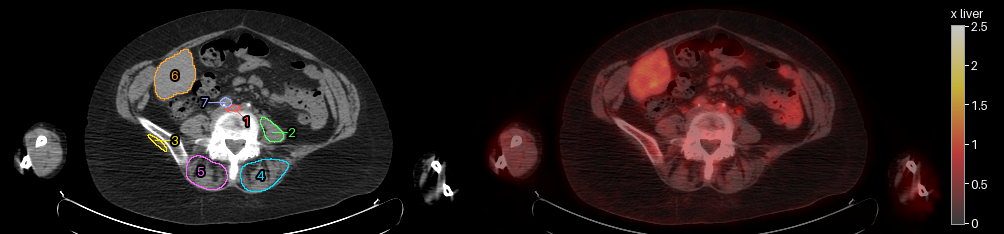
FDG PET/CT, axial view; CT on the left, PET fused with CT on the right.
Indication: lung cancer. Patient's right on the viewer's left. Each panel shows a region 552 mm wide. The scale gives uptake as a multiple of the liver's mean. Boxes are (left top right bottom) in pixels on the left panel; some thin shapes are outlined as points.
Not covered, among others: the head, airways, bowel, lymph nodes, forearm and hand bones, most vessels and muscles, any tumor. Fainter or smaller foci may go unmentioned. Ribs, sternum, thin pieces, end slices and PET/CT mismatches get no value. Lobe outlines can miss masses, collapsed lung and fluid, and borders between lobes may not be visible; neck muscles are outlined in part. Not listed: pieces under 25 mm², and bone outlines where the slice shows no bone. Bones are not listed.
Lower abdomen, at the iliac crests.
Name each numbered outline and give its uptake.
1: left common iliac vein
2: left psoas, mean uptake 0.3 times the liver's
3: right gluteus medius
4: left deep back muscles, mean uptake 0.3 times the liver's
5: right deep back muscles, mean uptake 0.3 times the liver's
6: liver, mean uptake on this slice 1.0 times the whole liver's mean
7: right common iliac artery
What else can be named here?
Left common iliac artery: (242 103 250 108)
Right common iliac vein: (211 107 222 117)
Right psoas: (181 115 206 137); mean uptake 0.4 times the liver's